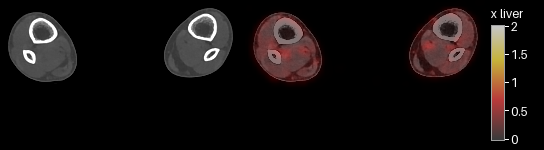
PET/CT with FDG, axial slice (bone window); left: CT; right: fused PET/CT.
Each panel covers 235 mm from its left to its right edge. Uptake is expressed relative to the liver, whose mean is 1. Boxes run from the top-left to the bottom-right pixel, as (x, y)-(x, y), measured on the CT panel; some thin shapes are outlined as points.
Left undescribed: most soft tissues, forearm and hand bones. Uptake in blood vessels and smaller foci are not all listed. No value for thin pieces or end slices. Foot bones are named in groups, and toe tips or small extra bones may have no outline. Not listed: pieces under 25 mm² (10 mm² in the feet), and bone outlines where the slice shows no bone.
Lower legs.
| Structure | Location | Uptake |
|---|---|---|
| left fibula | (203, 46)-(219, 61) | - |
| right fibula | (22, 49)-(35, 64) | - |
| left tibia | (188, 12)-(218, 41) | mean uptake 0.1 times the liver's |
| right tibia | (28, 17)-(56, 44) | mean uptake 0.1 times the liver's |